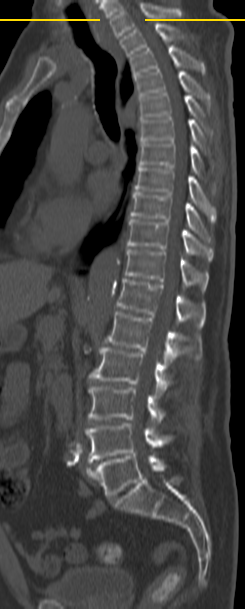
The yellow line on this side view shows where the following axial slice lies.
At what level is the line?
The line runs through the body of T1.
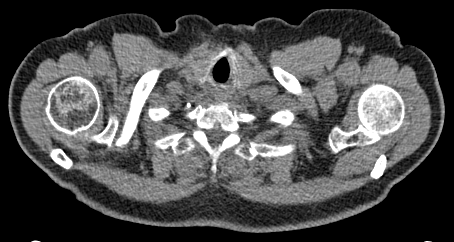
Transverse CT slice, soft-tissue window.
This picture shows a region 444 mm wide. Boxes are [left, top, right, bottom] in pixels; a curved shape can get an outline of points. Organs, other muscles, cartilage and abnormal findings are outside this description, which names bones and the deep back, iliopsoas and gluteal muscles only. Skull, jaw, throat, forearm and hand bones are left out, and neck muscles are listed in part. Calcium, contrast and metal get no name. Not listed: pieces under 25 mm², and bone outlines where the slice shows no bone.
Structures:
- T1 vertebra: [196, 107, 238, 130] and outline 193,133 196,136 205,137 213,150 220,148 222,142 231,141 236,136 238,141 220,151 215,162 215,172 213,172 209,151 195,138
- Part of T2: [172, 139, 192, 153] and [236, 144, 254, 160] and [195, 131, 205, 136] and [226, 136, 235, 140]
- Left 1st rib: [270, 111, 292, 124] and [239, 114, 253, 120]
- Left 2nd rib: [251, 143, 292, 155]
- Right 1st rib: [149, 108, 168, 120] and [188, 111, 195, 117]
- Right 2nd rib: [156, 133, 183, 147]
- Left clavicle: [273, 67, 302, 97]
- Right clavicle: outline 154,69 160,72 143,101 130,136 120,146 114,146 128,117 137,84
- Left humerus: [357, 84, 404, 136]
- Right humerus: [45, 77, 99, 135]
- Left scapula: [330, 124, 380, 151] and [371, 155, 386, 178]
- Right scapula: [77, 118, 117, 148] and [51, 149, 71, 168]
- Left deep back muscles: [219, 153, 254, 183]
- Right deep back muscles: [176, 148, 206, 180]